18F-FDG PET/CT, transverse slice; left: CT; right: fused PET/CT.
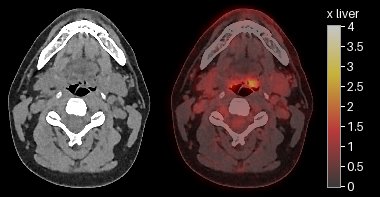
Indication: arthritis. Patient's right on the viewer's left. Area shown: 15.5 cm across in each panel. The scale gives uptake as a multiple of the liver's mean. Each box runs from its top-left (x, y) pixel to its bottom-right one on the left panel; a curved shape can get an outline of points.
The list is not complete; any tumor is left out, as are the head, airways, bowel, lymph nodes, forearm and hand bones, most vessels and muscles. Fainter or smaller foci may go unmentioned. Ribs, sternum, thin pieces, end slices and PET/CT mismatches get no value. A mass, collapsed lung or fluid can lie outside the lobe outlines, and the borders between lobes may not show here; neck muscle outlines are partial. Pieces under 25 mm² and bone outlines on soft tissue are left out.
Level of the middle cervical spine.
On this slice:
- Cervical vertebrae (parts of two levels): (67, 98) to (85, 115) and (46, 111) to (60, 120) and (90, 111) to (103, 120) and (81, 118) to (105, 133) and (47, 121) to (80, 144)
A focus of increased uptake lies at the level of the middle of the neck, left of the midline, in front of the spine, at (81, 78) to (95, 88); peak uptake 2.4 times the liver's mean. There is a focus of increased uptake at the level of the middle of the neck, near the midline, in front of the spine (peak uptake 1.9 times the liver's mean), at (66, 81) to (75, 89).